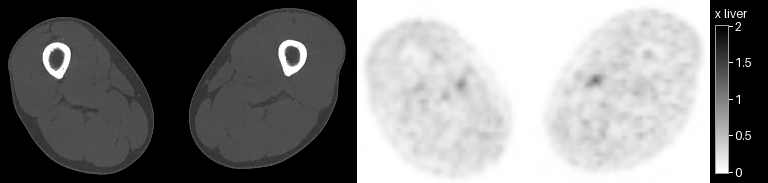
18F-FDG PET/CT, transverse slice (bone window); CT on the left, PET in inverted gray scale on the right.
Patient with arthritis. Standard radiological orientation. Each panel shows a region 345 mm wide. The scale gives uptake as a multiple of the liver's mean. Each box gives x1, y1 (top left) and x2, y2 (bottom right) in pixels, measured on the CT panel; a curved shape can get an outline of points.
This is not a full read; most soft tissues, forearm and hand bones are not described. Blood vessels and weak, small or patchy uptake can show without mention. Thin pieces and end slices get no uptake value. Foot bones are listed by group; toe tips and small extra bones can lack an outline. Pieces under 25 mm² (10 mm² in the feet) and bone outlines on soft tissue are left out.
Thighs.
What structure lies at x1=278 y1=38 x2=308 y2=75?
Left femur, mean uptake 0.2 times the liver's.
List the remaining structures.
Right femur: x1=42 y1=39 x2=71 y2=78; mean uptake 0.2 times the liver's